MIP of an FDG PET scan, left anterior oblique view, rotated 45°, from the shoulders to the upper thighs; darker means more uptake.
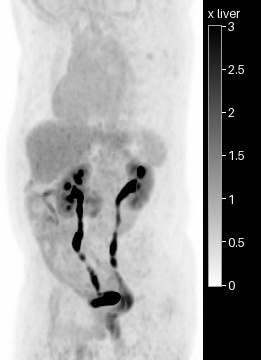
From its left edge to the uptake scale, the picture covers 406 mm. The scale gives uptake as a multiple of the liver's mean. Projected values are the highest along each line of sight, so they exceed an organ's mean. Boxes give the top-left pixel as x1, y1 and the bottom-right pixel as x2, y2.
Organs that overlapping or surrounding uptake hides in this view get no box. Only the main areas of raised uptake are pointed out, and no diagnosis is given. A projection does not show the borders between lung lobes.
Liver, x1=24 y1=117 x2=100 y2=188, projected value about 1.2 x the liver's mean. The spleen is at x1=129 y1=124 x2=165 y2=173, projected value about 0.8 x the liver's mean. Left kidney, x1=114 y1=154 x2=154 y2=218, peak above 3 times the liver's mean, the top of the scale. The right kidney is at x1=54 y1=162 x2=98 y2=223, peak above 3 times the liver's mean, the top of the scale. Urinary bladder, x1=85 y1=277 x2=124 y2=310, peak above 3 times the liver's mean, the top of the scale.
Further areas of uptake project over the abdomen or pelvis at x1=71 y1=189 x2=84 y2=253, x1=108 y1=232 x2=117 y2=268, x1=118 y1=292 x2=133 y2=310, x1=87 y1=267 x2=97 y2=280 and x1=78 y1=254 x2=86 y2=260; brightest of these: peak above 3 times the liver's mean, the top of the scale.